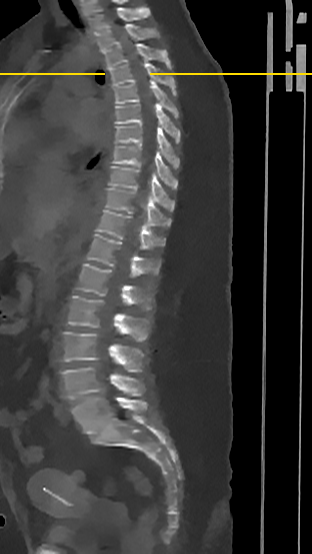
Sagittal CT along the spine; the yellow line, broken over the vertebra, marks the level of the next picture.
The line crosses the T4 vertebral body.
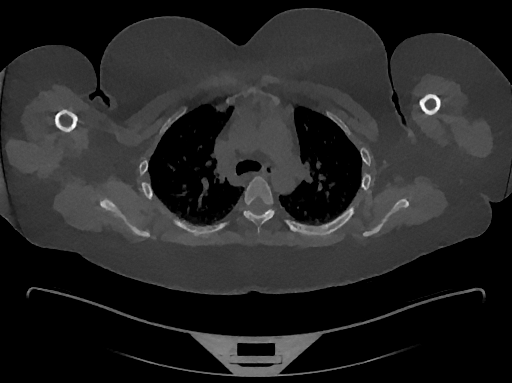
Transverse CT slice, bone window.
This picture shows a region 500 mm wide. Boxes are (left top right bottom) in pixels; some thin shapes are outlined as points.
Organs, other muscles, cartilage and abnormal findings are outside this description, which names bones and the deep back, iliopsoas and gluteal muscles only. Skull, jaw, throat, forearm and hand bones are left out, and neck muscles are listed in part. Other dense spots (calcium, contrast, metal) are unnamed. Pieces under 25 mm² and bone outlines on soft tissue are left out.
| Structure | Location |
|---|---|
| T4 vertebra | (244 177 274 204) and (244 213 274 232) |
| part of T5 | (265 210 272 215) |
| left 2nd rib | (328 112 350 134) |
| left 3rd rib | (360 149 370 165) |
| left 4th rib | (361 175 370 191) |
| left 5th rib | outline 349,209 351,215 347,221 325,235 309,235 293,230 283,219 301,225 320,226 333,222 |
| right 2nd rib | (160 109 183 134) |
| right 3rd rib | (140 160 146 176) |
| right 4th rib | (143 183 153 201) |
| right 5th rib | (178 221 229 235) |
| sternum | (227 88 278 105) |
| left humerus | (421 91 441 113) |
| right humerus | (53 108 77 132) |
| left scapula | outline 401,199 406,199 409,202 406,209 394,212 377,233 364,235 367,231 378,227 391,208 |
| right scapula | outline 103,199 112,202 133,227 148,231 149,235 140,236 133,233 119,216 101,207 |
| left deep back muscles | (263 220 291 242) |
| right deep back muscles | (226 220 254 241) |